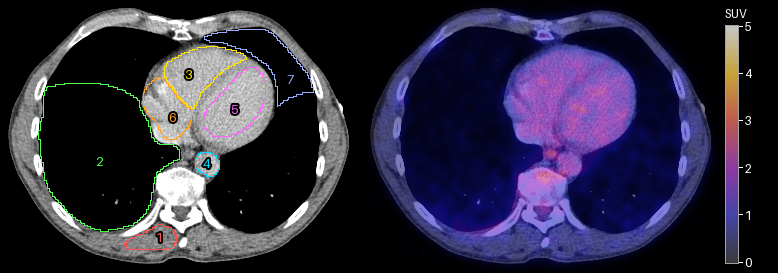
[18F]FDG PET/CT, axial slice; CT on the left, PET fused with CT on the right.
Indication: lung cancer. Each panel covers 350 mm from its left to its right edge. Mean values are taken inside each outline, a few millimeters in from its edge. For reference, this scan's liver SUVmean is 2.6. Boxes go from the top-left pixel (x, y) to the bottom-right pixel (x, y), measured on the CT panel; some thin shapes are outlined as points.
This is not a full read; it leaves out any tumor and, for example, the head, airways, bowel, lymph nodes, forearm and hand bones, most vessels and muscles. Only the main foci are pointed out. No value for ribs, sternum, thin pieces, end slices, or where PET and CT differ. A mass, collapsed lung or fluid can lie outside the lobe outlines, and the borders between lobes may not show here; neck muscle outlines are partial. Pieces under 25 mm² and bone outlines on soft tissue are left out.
The slice passes through the chest.
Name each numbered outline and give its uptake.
1: right deep back muscles, SUVmean about 0.8
2: right lower lobe, SUVmean about 0.5, well below the liver
3: right ventricle, SUVmean about 1.7, below the liver
4: aorta, SUVmean about 1.8, below the liver
5: left ventricle, SUVmean about 1.8, below the liver
6: right atrium, SUVmean about 1.7, below the liver
7: left upper lobe, SUVmean about 0.2, well below the liver
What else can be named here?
Left lower lobe: (207, 93) to (319, 233); SUVmean about 0.6, well below the liver
Right middle lobe: (47, 27) to (173, 99); SUVmean about 0.3, well below the liver
Myocardium: outline (247, 58) (265, 64) (273, 75) (273, 109) (267, 122) (251, 139) (240, 145) (218, 145) (209, 135) (236, 135) (250, 126) (263, 108) (266, 99) (263, 73) (256, 66) (241, 69) (206, 107) (203, 128) (198, 123) (195, 106) (201, 93) (218, 75); SUVmean about 1.6, below the liver
Inferior vena cava: (152, 123) to (180, 143)
Left deep back muscles: (187, 226) to (240, 251); SUVmean about 0.8
Sternum: (174, 28) to (191, 39)
Vertebrae (parts of three levels): (158, 167) to (202, 216) and (187, 206) to (199, 216) and (161, 215) to (200, 233) and (180, 238) to (185, 245); SUVmean about 2.2
Right ribs: (70, 30) to (83, 45) and (35, 77) to (46, 99) and (32, 117) to (39, 137) and (34, 153) to (42, 174) and outline (157, 200) (161, 207) (154, 221) (136, 233) (121, 236) (146, 219) (155, 207) and (52, 201) to (76, 226)
Left ribs: (311, 69) to (322, 97) and (320, 121) to (327, 140) and (317, 157) to (323, 174) and (200, 200) to (223, 228) and (286, 201) to (308, 226)